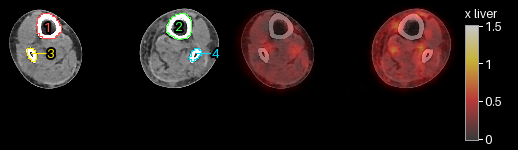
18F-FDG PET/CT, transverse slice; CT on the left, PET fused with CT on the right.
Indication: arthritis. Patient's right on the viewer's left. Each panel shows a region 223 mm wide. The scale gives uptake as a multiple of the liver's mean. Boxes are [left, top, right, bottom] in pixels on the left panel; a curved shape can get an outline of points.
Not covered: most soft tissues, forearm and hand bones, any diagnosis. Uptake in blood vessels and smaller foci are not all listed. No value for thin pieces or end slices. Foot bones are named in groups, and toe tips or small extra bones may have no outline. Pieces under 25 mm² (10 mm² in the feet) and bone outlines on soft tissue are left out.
The slice passes through the lower legs.
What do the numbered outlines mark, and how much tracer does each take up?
1: right tibia, mean uptake 0.1 times the liver's
2: left tibia, mean uptake 0.1 times the liver's
3: right fibula
4: left fibula